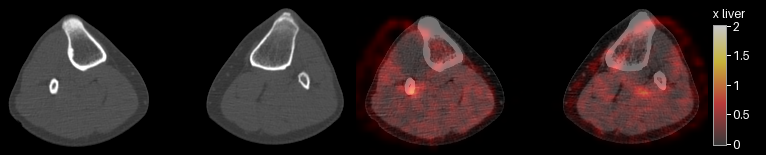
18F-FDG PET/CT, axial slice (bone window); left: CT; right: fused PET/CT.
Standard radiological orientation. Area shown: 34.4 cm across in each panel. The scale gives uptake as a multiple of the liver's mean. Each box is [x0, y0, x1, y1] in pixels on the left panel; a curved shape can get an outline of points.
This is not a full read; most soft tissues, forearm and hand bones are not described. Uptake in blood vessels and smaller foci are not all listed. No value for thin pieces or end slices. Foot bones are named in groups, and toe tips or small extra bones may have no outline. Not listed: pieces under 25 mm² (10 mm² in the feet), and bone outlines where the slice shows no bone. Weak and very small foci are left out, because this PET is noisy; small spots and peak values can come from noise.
The slice passes through the lower legs.
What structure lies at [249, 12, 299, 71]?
Left tibia, mean uptake 0.2 times the liver's.
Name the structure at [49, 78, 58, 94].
Right fibula.
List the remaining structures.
Left fibula: [298, 71, 309, 89]
Right tibia: [62, 16, 106, 71]; mean uptake 0.3 times the liver's